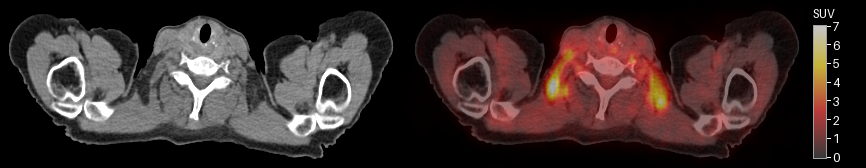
[18F]FDG PET/CT, transverse slice; CT on the left, PET fused with CT on the right.
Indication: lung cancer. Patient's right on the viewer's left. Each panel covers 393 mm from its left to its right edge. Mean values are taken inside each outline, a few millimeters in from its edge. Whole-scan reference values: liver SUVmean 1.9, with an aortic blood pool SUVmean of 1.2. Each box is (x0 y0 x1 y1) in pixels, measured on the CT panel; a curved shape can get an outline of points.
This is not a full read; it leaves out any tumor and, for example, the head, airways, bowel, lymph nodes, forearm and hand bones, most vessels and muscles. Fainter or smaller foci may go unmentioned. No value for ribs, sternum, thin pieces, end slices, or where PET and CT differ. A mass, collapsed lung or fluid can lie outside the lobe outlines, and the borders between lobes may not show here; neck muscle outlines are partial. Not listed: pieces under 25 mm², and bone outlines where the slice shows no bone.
The slice passes through the lower neck.
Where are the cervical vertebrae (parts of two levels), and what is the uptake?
At (181 53 229 74) and outline 173,72 187,75 192,85 199,90 206,89 214,79 222,76 230,79 230,82 208,91 201,99 196,118 193,118 190,115 194,108 194,93 186,83 176,80 171,74; mean SUV 1.5.
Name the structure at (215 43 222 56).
Left lobe of the thyroid.
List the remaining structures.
Right humerus: (47 56 85 102); mean SUV 0.4
Right clavicle: (84 101 113 117)
Right scapula: (53 100 85 117); mean SUV 0.7
Left paraspinal muscles (part): (204 95 229 122); mean SUV 1.3
Right paraspinal muscles (part): (162 89 189 118); mean SUV 1.1
Left scapula: (313 111 343 128); mean SUV 0.8
Right lobe of the thyroid: (183 36 190 50)
Left humerus: (316 68 351 114); mean SUV 0.4
Left clavicle: (287 115 315 132); mean SUV 1.0
There is a focus of increased uptake in the lower neck, far right of the midline (peak above the display maximum of SUV 7), at (139 46 170 102). Focal uptake in the lower neck, far left of the midline, at (233 63 262 113): SUV up to 6.9 here. There is a focus of increased uptake in the lower neck, left of the midline, next to the spine and the left lobe of the thyroid (SUV up to 3.8 here), at (221 53 231 64). A focus of increased uptake lies in the lower neck, right of the midline, next to the spine, at (169 63 177 71); SUV up to 2.9 here. Uptake next to a vertebra can come from degenerative change or muscle, though infection, inflammation or a tumor can look alike.